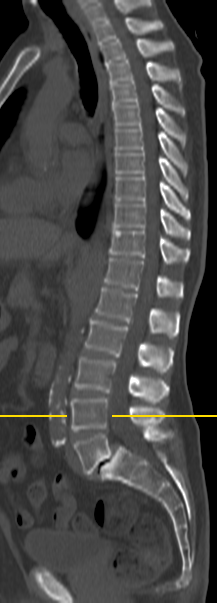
Sagittal CT along the spine; the yellow line, broken over the vertebra, marks the level of the next picture.
Level: L4.
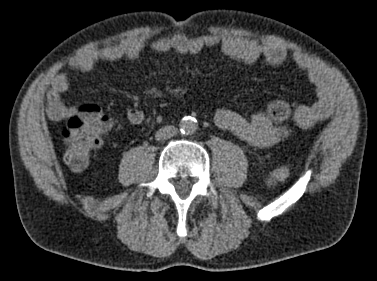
Transverse CT slice, soft-tissue window.
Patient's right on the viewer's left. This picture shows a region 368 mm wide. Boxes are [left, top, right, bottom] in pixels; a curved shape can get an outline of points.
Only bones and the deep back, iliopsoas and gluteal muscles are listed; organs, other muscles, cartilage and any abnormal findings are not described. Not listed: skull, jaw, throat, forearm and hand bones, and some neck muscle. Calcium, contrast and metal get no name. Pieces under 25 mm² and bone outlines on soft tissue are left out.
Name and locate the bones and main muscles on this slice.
[{"structure": "L4", "location": "[145, 141, 208, 235]"}, {"structure": "left iliac bone", "location": "outline 306,170 310,170 310,175 302,194 269,220 259,220 259,210 284,195"}, {"structure": "left paraspinal muscles", "location": "[191, 201, 248, 255]"}, {"structure": "right paraspinal muscles", "location": "[119, 198, 175, 254]"}, {"structure": "left psoas muscle", "location": "[209, 139, 245, 184]"}, {"structure": "right psoas muscle", "location": "[120, 145, 155, 183]"}]